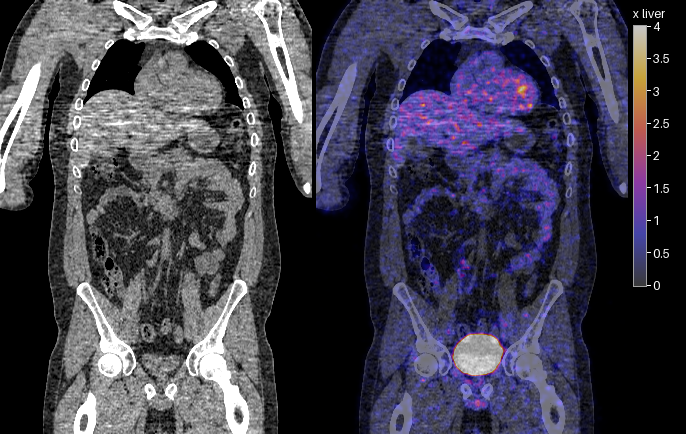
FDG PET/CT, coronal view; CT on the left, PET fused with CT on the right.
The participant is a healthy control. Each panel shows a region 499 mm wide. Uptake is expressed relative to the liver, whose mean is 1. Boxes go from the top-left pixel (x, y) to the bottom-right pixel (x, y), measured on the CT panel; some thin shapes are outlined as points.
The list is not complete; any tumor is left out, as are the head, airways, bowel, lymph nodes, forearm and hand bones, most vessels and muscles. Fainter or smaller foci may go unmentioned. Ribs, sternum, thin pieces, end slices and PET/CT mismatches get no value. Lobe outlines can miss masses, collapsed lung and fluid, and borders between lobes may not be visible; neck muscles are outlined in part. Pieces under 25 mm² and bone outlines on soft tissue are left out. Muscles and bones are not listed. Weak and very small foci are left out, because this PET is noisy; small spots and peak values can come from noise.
The plane lies in the middle of the trunk.
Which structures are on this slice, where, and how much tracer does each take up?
| Structure | Location | Uptake |
|---|---|---|
| bladder | (141, 353) to (178, 371) | peak above the display maximum of 4 x liver |
| gallbladder | (90, 139) to (116, 162) | about 0.3 x liver |
| liver | (77, 91) to (207, 169) | here 1.0 times the whole liver's mean |
| middle lobe of the right lung | (85, 67) to (139, 100) | about 0.2 x liver |
| upper lobe of the left lung | outline (200, 43) (207, 44) (208, 47) (216, 51) (228, 67) (237, 89) (237, 96) (242, 101) (242, 109) (225, 103) (227, 92) (221, 82) (213, 74) (196, 64) (186, 53) (185, 50) (188, 47) | about 0.2 x liver |
| upper lobe of the right lung | (98, 41) to (143, 69) | about 0.2 x liver |
| pancreas | (141, 151) to (191, 187) and (140, 192) to (156, 204) | about 0.5 x liver |
| stomach with its contents | (188, 126) to (219, 153) and (140, 154) to (151, 163) | about 0.4 x liver |
| left lobe of the thyroid | (161, 0) to (170, 12) | - |
| right lobe of the thyroid | (153, 0) to (160, 12) | - |
| heart muscle | outline (188, 69) (201, 70) (217, 79) (221, 97) (217, 107) (211, 112) (191, 115) (190, 113) (180, 112) (172, 105) (169, 88) (175, 89) (181, 102) (188, 108) (198, 110) (199, 108) (206, 108) (214, 102) (216, 89) (204, 75) (191, 75) (184, 80) (179, 77) (181, 72) | about 1.1 x liver |
| right atrium | (134, 65) to (164, 105) | about 1.0 x liver |
| left ventricle | (171, 75) to (215, 109) | about 1.4 x liver |
| right ventricle | (158, 88) to (174, 110) | - |
| aorta | (156, 63) to (172, 86) and (163, 230) to (168, 254) | about 0.8 x liver |
| right common iliac artery | (153, 260) to (162, 289) | - |
| right iliac artery | (133, 315) to (139, 326) | - |
| left iliac vein | (183, 323) to (191, 339) | - |
| right iliac vein | (131, 327) to (138, 342) | - |
| portal or splenic vein | (164, 166) to (173, 171) and (156, 173) to (160, 176) | - |
| pulmonary trunk | (166, 53) to (184, 71) | about 0.8 x liver |
On PET there is increased uptake at (136, 333) to (187, 374), in or next to the bladder (peak above the display maximum of 4 x liver). The bladder's area of uptake on PET is larger than its outline on the CT.